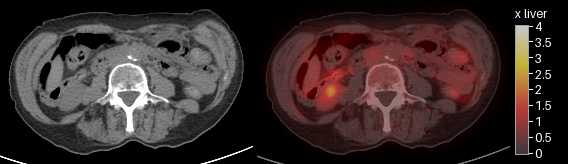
18F-FDG PET/CT, transverse slice; left: CT; right: fused PET/CT.
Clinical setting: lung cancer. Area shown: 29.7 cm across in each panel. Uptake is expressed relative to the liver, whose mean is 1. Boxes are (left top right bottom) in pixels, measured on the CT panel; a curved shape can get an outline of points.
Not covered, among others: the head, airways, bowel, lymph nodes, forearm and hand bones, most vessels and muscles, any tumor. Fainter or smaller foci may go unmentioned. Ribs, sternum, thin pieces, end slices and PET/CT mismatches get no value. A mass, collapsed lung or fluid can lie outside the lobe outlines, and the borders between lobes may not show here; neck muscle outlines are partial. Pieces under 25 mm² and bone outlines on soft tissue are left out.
Abdomen.
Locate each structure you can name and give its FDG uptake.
[{"structure": "right kidney", "location": "(60 90 80 109)"}, {"structure": "liver", "location": "(50 58 63 86)"}, {"structure": "stomach", "location": "(148 32 163 40)"}, {"structure": "aorta", "location": "(129 51 136 57)"}, {"structure": "left deep back muscles", "location": "(136 105 180 139)", "uptake": "mean uptake 0.3 times the liver's"}, {"structure": "right deep back muscles", "location": "(79 108 125 142)", "uptake": "mean uptake 0.3 times the liver's"}, {"structure": "left psoas", "location": "(149 69 173 96)", "uptake": "mean uptake 0.3 times the liver's"}, {"structure": "right psoas", "location": "(83 72 104 101)", "uptake": "mean uptake 0.3 times the liver's"}, {"structure": "vertebra", "location": "outline 123,64 139,67 147,89 153,95 166,100 149,100 136,106 131,112 131,131 127,130 127,114 119,104 97,101 108,91 113,69", "uptake": "mean uptake 0.7 times the liver's"}]
On PET there is increased uptake at (71 87 76 95), in or next to the right kidney (peak uptake 2.3 times the liver's mean).